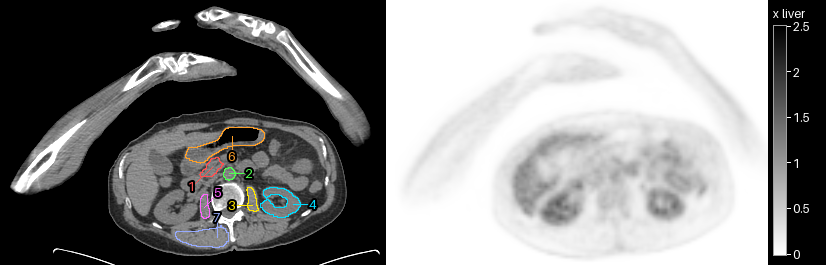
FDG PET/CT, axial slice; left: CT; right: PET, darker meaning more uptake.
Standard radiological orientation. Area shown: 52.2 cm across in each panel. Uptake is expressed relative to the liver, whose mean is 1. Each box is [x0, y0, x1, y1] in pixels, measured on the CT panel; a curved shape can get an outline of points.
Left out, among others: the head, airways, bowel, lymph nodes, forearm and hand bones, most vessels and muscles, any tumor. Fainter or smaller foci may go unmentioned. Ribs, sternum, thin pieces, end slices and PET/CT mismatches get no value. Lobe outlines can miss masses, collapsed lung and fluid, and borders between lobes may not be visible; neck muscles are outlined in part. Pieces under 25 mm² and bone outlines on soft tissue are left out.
Abdominal level.
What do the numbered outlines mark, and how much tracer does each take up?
1: pancreas, mean uptake 0.6 times the liver's
2: aorta, mean uptake 0.8 times the liver's
3: left psoas, mean uptake 0.2 times the liver's
4: left kidney, mean uptake 1.1 times the liver's
5: right psoas, mean uptake 0.2 times the liver's
6: stomach, mean uptake 0.3 times the liver's
7: right deep back muscles, mean uptake 0.2 times the liver's
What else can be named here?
Gallbladder: [149, 151, 172, 174]; mean uptake 0.5 times the liver's
Right kidney: [154, 190, 197, 223]; mean uptake 1.2 times the liver's
Liver: outline 175,131 182,131 186,135 194,132 221,132 214,140 187,148 184,146 170,154 163,155 155,150 149,151 148,160 159,183 159,190 156,192 148,213 142,216 134,209 127,192 127,170 135,154 147,141 156,135; here 0.9 times the whole liver's mean
Inferior vena cava: [208, 176, 214, 182]
Left deep back muscles: [235, 220, 282, 243]; mean uptake 0.2 times the liver's
Vertebra: [210, 184, 243, 241]; mean uptake 0.6 times the liver's
Right ribs: [125, 198, 130, 207] and [153, 223, 161, 228]
Left ribs: [325, 177, 327, 184] and [302, 210, 309, 215]